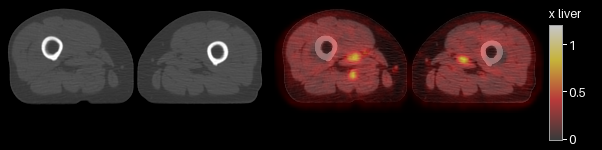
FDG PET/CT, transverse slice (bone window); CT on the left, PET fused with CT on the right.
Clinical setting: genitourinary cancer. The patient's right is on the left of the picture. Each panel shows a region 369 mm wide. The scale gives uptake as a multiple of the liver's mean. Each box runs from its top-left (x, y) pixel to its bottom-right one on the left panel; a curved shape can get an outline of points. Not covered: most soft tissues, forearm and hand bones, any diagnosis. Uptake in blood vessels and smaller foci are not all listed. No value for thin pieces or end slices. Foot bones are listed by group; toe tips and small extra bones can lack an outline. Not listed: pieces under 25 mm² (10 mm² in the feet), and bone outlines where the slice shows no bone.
Thigh level.
| Structure | Location | Uptake |
|---|---|---|
| left femur | (207, 40) to (228, 65) | about 0.2 x liver |
| right femur | (41, 35) to (62, 60) | about 0.2 x liver |